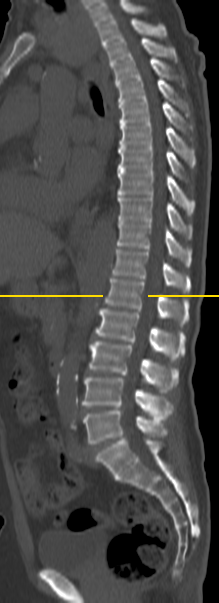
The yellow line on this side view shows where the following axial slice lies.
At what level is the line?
Level: L1.
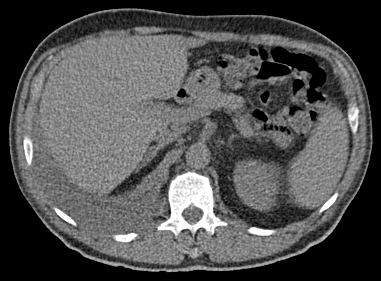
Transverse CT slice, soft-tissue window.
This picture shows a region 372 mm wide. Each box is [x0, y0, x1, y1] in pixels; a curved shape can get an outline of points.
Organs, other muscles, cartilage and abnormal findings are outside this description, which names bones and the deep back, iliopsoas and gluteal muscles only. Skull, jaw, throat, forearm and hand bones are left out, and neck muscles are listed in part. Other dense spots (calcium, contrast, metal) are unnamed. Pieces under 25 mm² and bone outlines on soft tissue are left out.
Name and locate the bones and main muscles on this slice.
Structures:
- L1 vertebra: [158, 171, 227, 234]
- Left 10th rib: [349, 110, 358, 130]
- Left 11th rib: [320, 193, 338, 210]
- Left 12th rib: [249, 228, 273, 234]
- Right 10th rib: [25, 138, 31, 163]
- Right 11th rib: [55, 208, 74, 224]
- Right 12th rib: [114, 233, 134, 240]
- Left deep back muscles: [200, 227, 281, 258]
- Right deep back muscles: [126, 233, 190, 260]